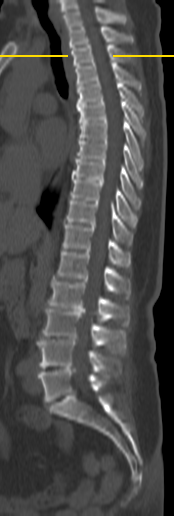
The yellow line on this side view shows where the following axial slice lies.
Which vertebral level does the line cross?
The slice is at T3.
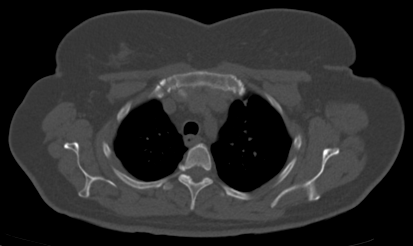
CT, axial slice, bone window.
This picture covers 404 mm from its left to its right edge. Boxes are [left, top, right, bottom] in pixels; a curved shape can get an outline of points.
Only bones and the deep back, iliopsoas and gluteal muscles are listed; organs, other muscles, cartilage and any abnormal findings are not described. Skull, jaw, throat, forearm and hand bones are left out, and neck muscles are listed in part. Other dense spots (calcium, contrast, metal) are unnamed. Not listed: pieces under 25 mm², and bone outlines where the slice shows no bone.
T3 vertebra at [184, 143, 210, 170] and outline 180,175 190,177 191,181 195,183 200,182 203,178 210,178 213,182 197,192 193,208 191,208 191,191 187,185 178,179. Part of T4 at [163, 183, 171, 188]. Left 1st rib at [238, 87, 245, 94]. The left 2nd rib is at [266, 95, 282, 114]. Left 3rd rib: [294, 135, 300, 150]. The left 4th rib is at [222, 185, 251, 199] and [274, 158, 294, 185]. Right 1st rib: [149, 85, 163, 97]. Right 2nd rib: [117, 103, 130, 122]. Right 3rd rib: [103, 143, 110, 157]. The right 4th rib is at outline 114,169 137,182 148,183 167,180 156,187 138,188 123,181 115,173 and [177, 165, 183, 174]. Sternum: [175, 71, 229, 88]. Right clavicle at [177, 88, 186, 96]. Left scapula at outline 325,148 337,148 339,151 327,160 316,181 315,188 319,196 309,199 306,192 299,188 284,194 272,206 283,190 311,178 319,171. Right scapula at outline 67,142 78,144 79,163 88,174 110,180 113,184 96,180 91,184 89,194 81,196 79,193 85,185 85,176 77,163 75,153 64,147. Left deep back muscles at [198, 188, 228, 211]. Right deep back muscles at [158, 186, 190, 208].